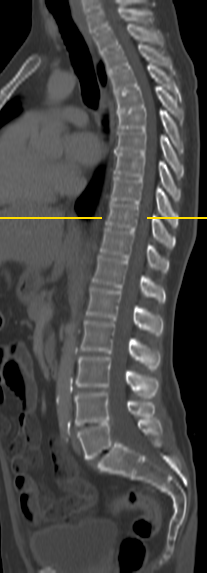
Sagittal CT along the spine; the yellow line, broken over the vertebra, marks the level of the next picture.
The line runs through the body of T10.
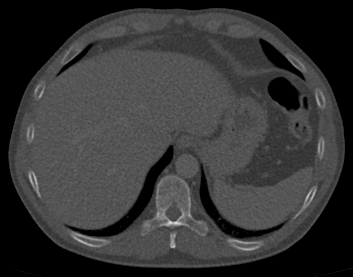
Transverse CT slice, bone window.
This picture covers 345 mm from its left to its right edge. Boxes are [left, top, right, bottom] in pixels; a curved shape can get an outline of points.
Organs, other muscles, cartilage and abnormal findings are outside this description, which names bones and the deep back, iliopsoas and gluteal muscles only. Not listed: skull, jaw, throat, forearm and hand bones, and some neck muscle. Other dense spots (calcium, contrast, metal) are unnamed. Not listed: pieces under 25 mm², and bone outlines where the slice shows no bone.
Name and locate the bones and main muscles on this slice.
Part of T9 at [171, 232, 176, 247]. T10 at [141, 176, 206, 235]. The left rib 6 is at [286, 54, 305, 72]. Left rib 7 at [315, 88, 325, 109]. Left rib 8: [318, 138, 323, 160]. Left rib 9 at [292, 187, 316, 220]. The left rib 10 is at [227, 239, 260, 249]. The right rib 6 is at [61, 48, 79, 64]. Right rib 7: [34, 82, 43, 100]. The right rib 8 is at [27, 125, 33, 143]. Right rib 9: [29, 171, 40, 198]. The right rib 10 is at [70, 232, 110, 246]. Left paraspinal muscles at [177, 230, 225, 255]. The right paraspinal muscles are at [121, 230, 168, 254].